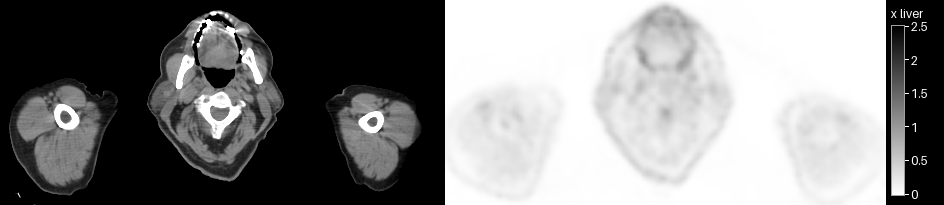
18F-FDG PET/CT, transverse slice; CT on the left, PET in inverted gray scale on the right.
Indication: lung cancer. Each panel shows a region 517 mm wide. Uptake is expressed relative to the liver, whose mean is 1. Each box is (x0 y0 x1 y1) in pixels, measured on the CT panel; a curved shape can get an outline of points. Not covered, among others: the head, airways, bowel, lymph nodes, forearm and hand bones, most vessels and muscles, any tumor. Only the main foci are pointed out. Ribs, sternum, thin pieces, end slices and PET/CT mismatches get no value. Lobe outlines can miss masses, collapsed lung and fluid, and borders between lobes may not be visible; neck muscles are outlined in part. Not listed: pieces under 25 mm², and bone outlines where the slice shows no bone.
Level of the upper cervical spine.
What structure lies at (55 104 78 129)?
Right humerus, mean uptake 0.3 times the liver's.
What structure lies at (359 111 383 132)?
Left humerus, mean uptake 0.3 times the liver's.
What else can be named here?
Cervical vertebra: outline 220,92 228,97 230,105 211,105 208,112 214,120 219,122 225,119 231,107 237,106 240,101 244,105 239,109 238,115 222,129 220,136 215,138 212,125 197,111 195,101 202,95 209,97; mean uptake 0.3 times the liver's